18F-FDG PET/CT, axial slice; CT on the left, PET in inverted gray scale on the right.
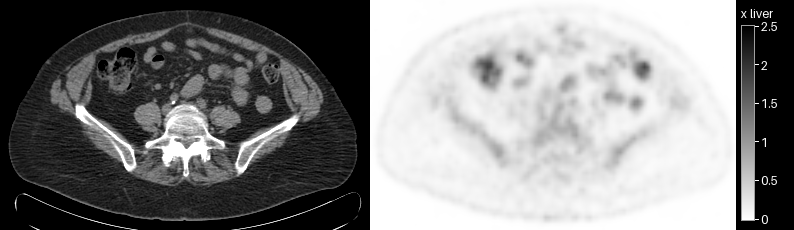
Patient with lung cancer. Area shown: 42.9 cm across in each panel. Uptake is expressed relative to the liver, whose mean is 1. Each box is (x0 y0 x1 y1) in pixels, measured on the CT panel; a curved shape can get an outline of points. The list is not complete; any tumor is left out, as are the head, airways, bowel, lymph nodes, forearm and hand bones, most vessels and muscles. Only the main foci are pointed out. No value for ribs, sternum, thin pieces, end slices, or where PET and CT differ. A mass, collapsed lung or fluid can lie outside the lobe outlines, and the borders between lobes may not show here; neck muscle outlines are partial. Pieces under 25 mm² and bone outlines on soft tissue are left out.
Level of the iliac crests.
Left iliac artery: (196 98 205 108). Right iliac artery at (170 93 177 103). The right common iliac vein is at (162 103 171 113). The left paraspinal muscles are at (191 158 231 183), about 0.3 x liver. The right paraspinal muscles are at (139 156 180 184), about 0.3 x liver. Left gluteus medius at outline 281,137 285,137 281,146 260,158 255,158 256,154 262,148. Right gluteus medius outline 82,125 100,133 115,149 118,158 111,158 94,145 82,132: about 0.2 x liver. Left psoas muscle (210 107 238 128): about 0.3 x liver. Right psoas muscle, (135 103 160 130), about 0.3 x liver. Left iliac bone outline 294,116 297,117 296,122 263,144 239,174 236,161 241,145: about 0.7 x liver. Right iliac bone, outline 76,105 81,105 95,120 130,146 135,161 132,170 126,169 120,154 106,137 76,115, about 0.7 x liver. Vertebrae (parts of two levels), (173 106 195 112) and outline 192,125 205,128 210,136 222,142 223,147 211,147 202,153 192,154 187,160 187,174 184,175 184,159 181,155 174,152 168,156 167,147 164,145 152,148 146,145 167,133, about 0.6 x liver.